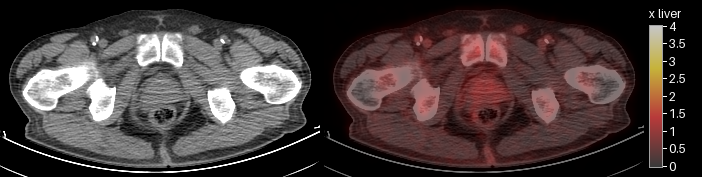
PET/CT with FDG, axial slice; CT on the left, PET fused with CT on the right.
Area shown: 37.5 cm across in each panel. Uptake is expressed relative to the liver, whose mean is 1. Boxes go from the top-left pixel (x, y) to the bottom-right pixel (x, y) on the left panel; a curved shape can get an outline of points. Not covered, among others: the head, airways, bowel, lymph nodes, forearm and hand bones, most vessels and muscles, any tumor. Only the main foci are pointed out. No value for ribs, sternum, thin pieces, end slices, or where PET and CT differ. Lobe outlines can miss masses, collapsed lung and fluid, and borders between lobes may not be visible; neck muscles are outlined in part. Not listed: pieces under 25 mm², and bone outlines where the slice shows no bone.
Pelvic level.
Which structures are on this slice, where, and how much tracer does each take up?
Left femoral artery: (221, 35) to (227, 42). The right femoral artery is at (90, 35) to (97, 44). The right femoral vein is at (99, 39) to (105, 45). The left gluteus maximus is at (176, 108) to (285, 155), mean uptake 0.3 times the liver's. The right gluteus maximus is at (42, 113) to (150, 158), mean uptake 0.3 times the liver's. Left iliopsoas, (231, 40) to (258, 61), mean uptake 0.3 times the liver's. Right iliopsoas (62, 41) to (88, 60): mean uptake 0.3 times the liver's. The left ischium is at (208, 88) to (234, 122), mean uptake 0.6 times the liver's. Left hip bone, (162, 34) to (182, 66), mean uptake 0.9 times the liver's. Right ischium (89, 84) to (115, 120): mean uptake 0.7 times the liver's. Right pubic bone, (136, 34) to (159, 65), mean uptake 1.0 times the liver's. Left femur (241, 65) to (300, 103): mean uptake 0.3 times the liver's. The right femur is at (23, 61) to (93, 109), mean uptake 0.4 times the liver's.